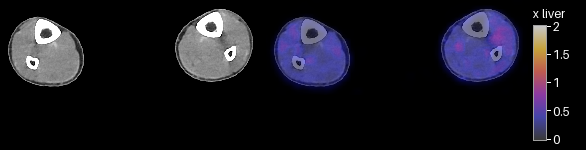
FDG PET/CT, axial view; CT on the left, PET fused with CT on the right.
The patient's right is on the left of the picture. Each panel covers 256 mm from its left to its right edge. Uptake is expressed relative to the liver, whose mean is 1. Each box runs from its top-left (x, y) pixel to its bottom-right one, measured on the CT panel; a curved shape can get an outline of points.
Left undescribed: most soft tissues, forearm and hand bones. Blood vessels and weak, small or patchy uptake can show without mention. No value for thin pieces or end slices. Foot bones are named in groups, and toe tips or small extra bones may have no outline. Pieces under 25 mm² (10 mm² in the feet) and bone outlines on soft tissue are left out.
Lower legs.
Left fibula: (224, 45) to (236, 59). Right fibula at (26, 56) to (38, 68). Left tibia, (197, 11) to (223, 38), mean uptake 0.1 times the liver's. Right tibia (34, 19) to (59, 44): mean uptake 0.1 times the liver's.